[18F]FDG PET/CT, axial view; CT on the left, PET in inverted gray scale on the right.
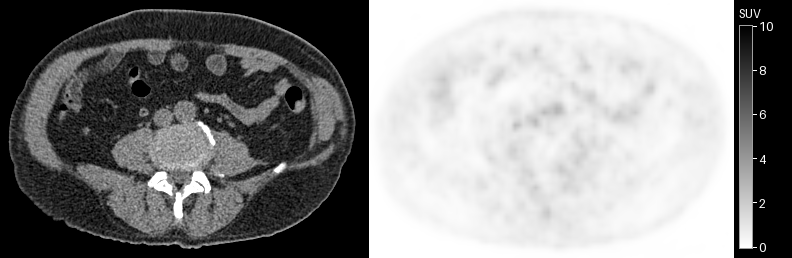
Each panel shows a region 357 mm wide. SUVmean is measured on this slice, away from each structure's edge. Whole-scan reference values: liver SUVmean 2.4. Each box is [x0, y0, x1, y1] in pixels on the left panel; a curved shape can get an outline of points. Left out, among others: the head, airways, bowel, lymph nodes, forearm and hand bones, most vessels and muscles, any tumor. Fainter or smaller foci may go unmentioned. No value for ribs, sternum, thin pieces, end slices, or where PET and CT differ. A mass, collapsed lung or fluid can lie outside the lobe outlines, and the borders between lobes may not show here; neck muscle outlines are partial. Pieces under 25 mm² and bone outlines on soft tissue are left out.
Abdominal level.
The aorta is at [174, 101, 196, 120], SUVmean 2.2, similar to the liver. Inferior vena cava [154, 109, 173, 125]: SUVmean 1.8, below the liver. The left deep back muscles are at [188, 186, 243, 233], SUVmean 0.7. Right deep back muscles [111, 184, 170, 231]: SUVmean 0.8. Left psoas, [214, 132, 250, 173], SUVmean 1.0. The right psoas is at [115, 129, 151, 168], SUVmean 1.0. Left ilium at [272, 163, 285, 173]. The vertebrae (parts of two levels) are at [198, 123, 214, 145] and [192, 170, 210, 191] and [148, 172, 165, 186] and [155, 181, 171, 193] and [184, 181, 202, 196] and [174, 194, 182, 217].